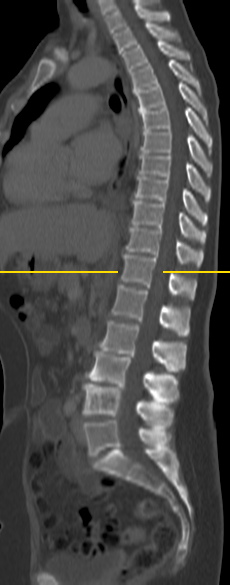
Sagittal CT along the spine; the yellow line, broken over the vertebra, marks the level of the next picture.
The line runs through the body of T12.
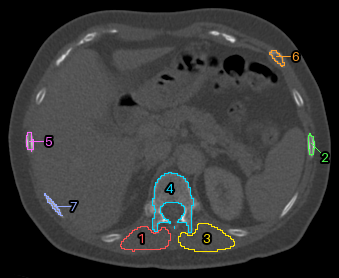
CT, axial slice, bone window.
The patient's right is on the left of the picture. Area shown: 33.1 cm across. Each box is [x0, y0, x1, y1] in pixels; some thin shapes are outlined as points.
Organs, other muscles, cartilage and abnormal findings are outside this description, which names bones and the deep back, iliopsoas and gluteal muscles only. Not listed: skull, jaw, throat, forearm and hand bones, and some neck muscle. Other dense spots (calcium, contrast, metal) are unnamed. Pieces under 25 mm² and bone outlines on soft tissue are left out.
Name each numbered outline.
1: right paraspinal muscles
2: left rib 9
3: left paraspinal muscles
4: T12
5: right rib 9
6: left rib 7
7: right rib 10
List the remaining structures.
Left rib 8: [292, 89, 302, 105]
Left rib 10: [281, 192, 297, 215]
Left rib 11: [229, 229, 248, 235]
Right rib 7: [57, 50, 68, 63]
Right rib 8: [37, 87, 45, 103]
Right rib 11: [101, 235, 119, 242]
Right rib 12: [145, 204, 152, 215]